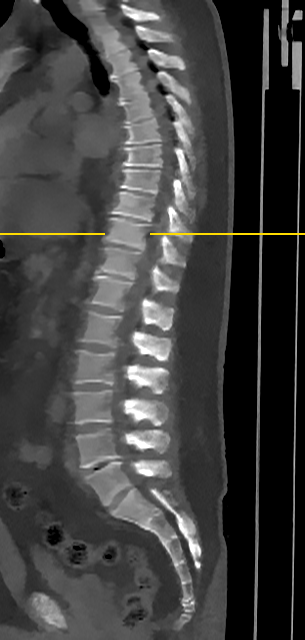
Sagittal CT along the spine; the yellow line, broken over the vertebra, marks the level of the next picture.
Level: T10.
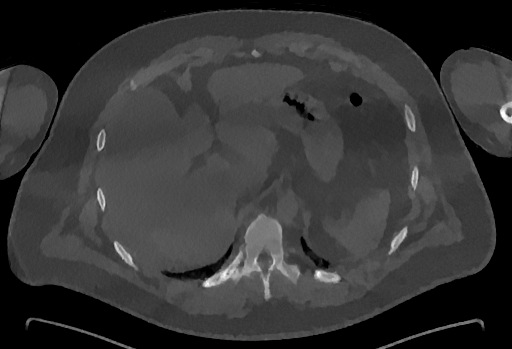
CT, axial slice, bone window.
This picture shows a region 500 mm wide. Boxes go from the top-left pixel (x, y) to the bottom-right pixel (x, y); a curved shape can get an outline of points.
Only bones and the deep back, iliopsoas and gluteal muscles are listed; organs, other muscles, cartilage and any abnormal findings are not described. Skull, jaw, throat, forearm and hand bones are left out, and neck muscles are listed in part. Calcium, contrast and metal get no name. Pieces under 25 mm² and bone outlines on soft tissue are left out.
The part of T9 is at (262, 276) to (269, 300). T10 vertebra at (233, 215) to (298, 283). Left 7th rib: (405, 103) to (414, 130). The left 8th rib is at (411, 166) to (417, 196). Left 9th rib: (389, 226) to (407, 253). The left 10th rib is at (311, 270) to (341, 282). Right 6th rib: (131, 80) to (136, 89). Right 7th rib at (97, 130) to (105, 150). Right 8th rib at (97, 188) to (105, 210). Right 9th rib: (114, 240) to (136, 269). Right 10th rib: outline (240, 251) (243, 259) (228, 279) (209, 287) (201, 285) (219, 271) (225, 270). Left humerus: (500, 99) to (511, 121). Left deep back muscles at (272, 276) to (339, 304). Right deep back muscles at (189, 279) to (262, 310).